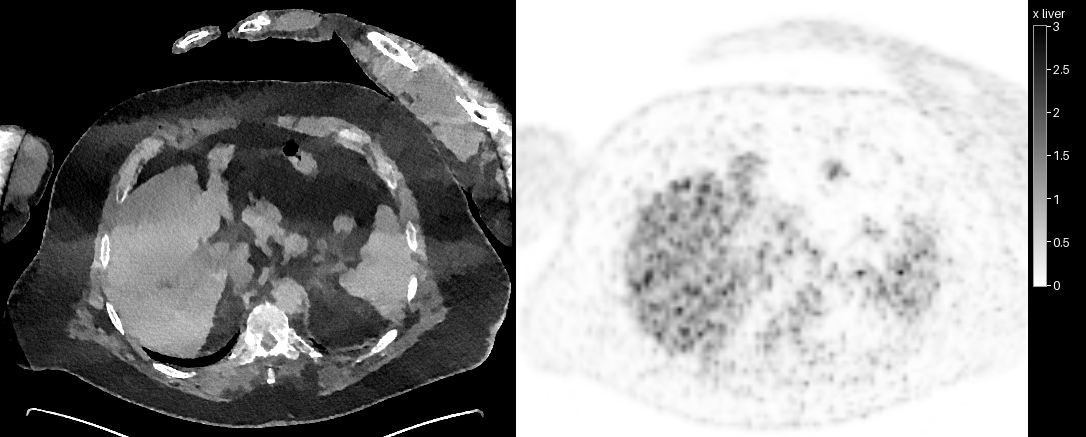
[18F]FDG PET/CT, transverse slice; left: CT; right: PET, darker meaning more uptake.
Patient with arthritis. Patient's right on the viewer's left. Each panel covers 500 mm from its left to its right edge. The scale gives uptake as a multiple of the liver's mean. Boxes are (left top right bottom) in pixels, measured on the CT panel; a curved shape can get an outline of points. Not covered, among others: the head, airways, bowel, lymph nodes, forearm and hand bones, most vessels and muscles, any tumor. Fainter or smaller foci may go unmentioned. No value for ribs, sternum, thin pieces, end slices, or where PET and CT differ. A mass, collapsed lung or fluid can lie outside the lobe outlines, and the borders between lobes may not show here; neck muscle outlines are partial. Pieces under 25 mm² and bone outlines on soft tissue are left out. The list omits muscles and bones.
Level of the lung bases and upper abdomen.
Left adrenal gland at (312 273 326 291). Right adrenal gland: (232 284 243 292). The liver is at (107 146 246 357), mean uptake on this slice 1.0 times the whole liver's mean. Right lower lobe: outline 235,336 231,348 208,365 173,365 168,361 155,360 147,352 167,358 205,358 223,349. Pancreas, (255 224 307 254) and (315 255 321 260), mean uptake 0.5 times the liver's. The spleen is at (341 206 410 317), mean uptake 0.7 times the liver's. The stomach is at (241 200 281 228), mean uptake 0.5 times the liver's. Aorta, (272 281 301 312), mean uptake 0.7 times the liver's. The inferior vena cava is at (227 260 254 283), mean uptake 0.7 times the liver's. Portal and splenic vein (202 241 231 259) and (336 255 342 261): mean uptake 0.5 times the liver's.